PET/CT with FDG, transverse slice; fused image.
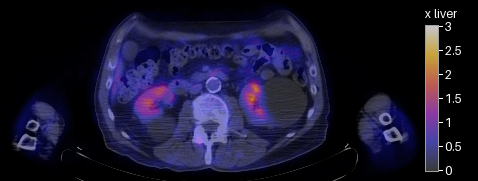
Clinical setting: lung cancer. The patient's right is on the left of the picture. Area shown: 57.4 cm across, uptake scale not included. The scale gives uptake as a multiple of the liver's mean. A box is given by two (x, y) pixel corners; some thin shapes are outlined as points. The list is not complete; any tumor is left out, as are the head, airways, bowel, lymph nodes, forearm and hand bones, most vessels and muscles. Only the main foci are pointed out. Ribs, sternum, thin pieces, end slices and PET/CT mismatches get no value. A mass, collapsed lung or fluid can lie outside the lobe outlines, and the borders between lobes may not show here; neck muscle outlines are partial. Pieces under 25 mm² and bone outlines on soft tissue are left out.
The slice passes through the abdomen.
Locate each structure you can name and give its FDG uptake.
| Structure | Location | Uptake |
|---|---|---|
| gallbladder | (123, 43)-(136, 58) | - |
| left kidney | (239, 83)-(278, 125) | mean uptake 0.8 times the liver's |
| right kidney | (134, 87)-(172, 122) | mean uptake 1.1 times the liver's |
| liver | (115, 63)-(123, 80) and (113, 86)-(116, 92) | - |
| aorta | (206, 77)-(220, 91) | mean uptake 0.6 times the liver's |
| inferior vena cava | (190, 83)-(202, 93) | - |
| left deep back muscles | (215, 137)-(262, 166) | mean uptake 0.3 times the liver's |
| right deep back muscles | (157, 141)-(203, 165) | mean uptake 0.2 times the liver's |
| left psoas | (227, 98)-(242, 128) | mean uptake 0.3 times the liver's |
| right psoas | (177, 103)-(188, 131) | mean uptake 0.3 times the liver's |
| vertebrae (parts of two levels) | (193, 95)-(228, 142) and (192, 126)-(202, 142) and outline (201, 132) (206, 135) (208, 141) (216, 132) (220, 139) (214, 141) (209, 147) (209, 163) (205, 162) (207, 146) (203, 142) (198, 142) and (238, 133)-(245, 136) | - |
| right ribs | (106, 78)-(111, 87) and (109, 109)-(112, 118) and (122, 132)-(127, 137) | - |
| left ribs | (310, 66)-(315, 75) and (311, 85)-(316, 93) and (308, 109)-(313, 116) and (287, 133)-(293, 136) | - |